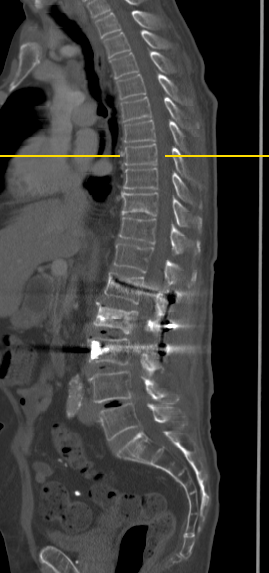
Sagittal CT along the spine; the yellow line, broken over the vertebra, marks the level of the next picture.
The slice is at T8.
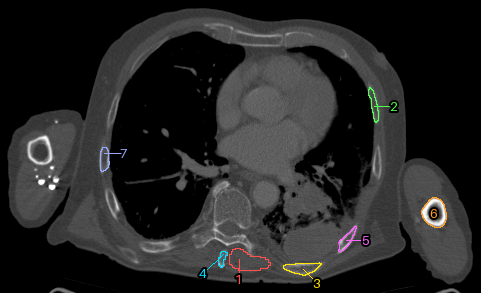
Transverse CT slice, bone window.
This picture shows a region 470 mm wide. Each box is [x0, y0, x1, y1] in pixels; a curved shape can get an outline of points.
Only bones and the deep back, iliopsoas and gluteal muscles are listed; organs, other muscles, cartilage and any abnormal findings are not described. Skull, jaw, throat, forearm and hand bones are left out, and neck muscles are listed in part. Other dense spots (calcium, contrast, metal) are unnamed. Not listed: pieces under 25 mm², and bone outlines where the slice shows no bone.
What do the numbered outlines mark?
1: left deep back muscles
2: left 5th rib
3: left 8th rib
4: T7 vertebra
5: left 7th rib
6: left humerus
7: right 6th rib
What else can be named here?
T8 vertebra: [214, 182, 251, 228] and outline 214,228 228,237 245,235 253,245 251,255 248,248 240,242 226,245 214,238 202,247 197,247 194,235
Left 6th rib: [372, 147, 380, 178]
Right 4th rib: [132, 38, 164, 70]
Right 5th rib: [107, 94, 119, 126]
Right 7th rib: [106, 189, 118, 219]
Right 8th rib: [140, 241, 171, 251]
Sternum: [233, 30, 282, 46]
Right humerus: [27, 135, 53, 166]
Right scapula: [126, 249, 137, 261]
Right deep back muscles: [178, 243, 217, 264]